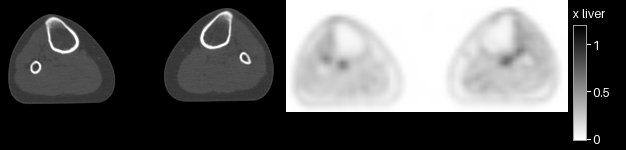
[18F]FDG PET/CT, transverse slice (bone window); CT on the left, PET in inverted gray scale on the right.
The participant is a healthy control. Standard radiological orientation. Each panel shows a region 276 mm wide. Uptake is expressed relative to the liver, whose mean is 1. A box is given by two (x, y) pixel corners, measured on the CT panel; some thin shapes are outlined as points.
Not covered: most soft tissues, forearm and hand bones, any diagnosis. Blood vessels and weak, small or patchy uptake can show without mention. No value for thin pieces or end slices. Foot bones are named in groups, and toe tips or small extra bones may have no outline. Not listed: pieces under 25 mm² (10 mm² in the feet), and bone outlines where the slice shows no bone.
The slice passes through the lower legs.
Left fibula at (239, 51)-(250, 64). Right fibula at (30, 60)-(41, 74). Left tibia (200, 10)-(232, 49): mean uptake 0.1 times the liver's. Right tibia (45, 16)-(79, 54): mean uptake 0.1 times the liver's.